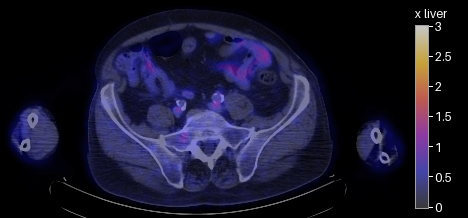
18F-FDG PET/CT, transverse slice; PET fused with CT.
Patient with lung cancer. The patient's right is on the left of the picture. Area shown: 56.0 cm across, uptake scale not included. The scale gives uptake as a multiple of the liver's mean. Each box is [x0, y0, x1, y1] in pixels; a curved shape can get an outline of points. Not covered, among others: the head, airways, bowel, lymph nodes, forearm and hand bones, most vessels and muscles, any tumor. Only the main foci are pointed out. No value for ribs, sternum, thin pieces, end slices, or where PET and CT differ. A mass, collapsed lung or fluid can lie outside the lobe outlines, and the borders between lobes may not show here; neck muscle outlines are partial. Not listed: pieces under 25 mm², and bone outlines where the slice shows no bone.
Pelvis.
Left iliac artery at [212, 93, 223, 102]. Right iliac artery: [177, 100, 185, 108]. Left iliac vein at [208, 103, 221, 112]. Right iliac vein at [173, 107, 181, 117]. The left deep back muscles are at [215, 160, 235, 186], mean uptake 0.2 times the liver's. Right deep back muscles [185, 163, 206, 190]: mean uptake 0.2 times the liver's. Left gluteus maximus, [258, 158, 294, 179], mean uptake 0.2 times the liver's. Right gluteus maximus [122, 166, 163, 190]: mean uptake 0.3 times the liver's. Left gluteus medius, [262, 103, 315, 161], mean uptake 0.3 times the liver's. Right gluteus medius outline 99,112 127,142 148,154 155,166 145,167 108,155 102,148 96,131 96,115: mean uptake 0.3 times the liver's. The left psoas is at [224, 93, 251, 118], mean uptake 0.3 times the liver's. Left iliacus at outline 290,93 292,94 290,107 278,122 267,127 251,123 253,120 275,115 284,107. Right iliopsoas, [125, 106, 171, 136], mean uptake 0.3 times the liver's. Left ilium, outline 296,75 307,81 307,104 268,140 258,155 256,167 251,176 240,181 237,171 240,151 254,132 271,128 288,114 294,102, mean uptake 0.3 times the liver's. Right ilium outline 110,83 113,83 114,100 124,122 141,136 159,138 180,163 181,187 176,187 167,181 149,151 125,133 104,108 101,102 101,90: mean uptake 0.4 times the liver's. Sacrum, [160, 111, 253, 168], mean uptake 0.5 times the liver's.